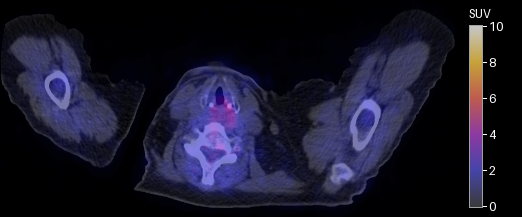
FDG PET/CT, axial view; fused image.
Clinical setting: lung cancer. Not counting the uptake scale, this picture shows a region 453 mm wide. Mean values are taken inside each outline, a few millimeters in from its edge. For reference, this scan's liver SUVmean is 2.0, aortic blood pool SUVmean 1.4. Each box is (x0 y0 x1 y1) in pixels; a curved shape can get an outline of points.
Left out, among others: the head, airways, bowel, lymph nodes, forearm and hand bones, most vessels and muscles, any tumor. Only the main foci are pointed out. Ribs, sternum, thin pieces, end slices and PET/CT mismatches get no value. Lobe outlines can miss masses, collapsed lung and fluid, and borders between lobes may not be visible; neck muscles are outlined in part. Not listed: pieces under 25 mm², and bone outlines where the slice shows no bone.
Lower neck.
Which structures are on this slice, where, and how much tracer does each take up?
Structures:
- Right thyroid lobe: (192 107 198 116)
- Left deep back muscles (part): (215 165 242 185); SUVmean 1.9
- Right deep back muscles (part): (175 154 199 177); SUVmean 1.6
- Left humerus: (350 99 380 151); SUVmean 1.6
- Right humerus: (45 71 69 109); SUVmean 1.6
- Left scapula: (331 164 353 183)
- Cervical vertebra: (184 125 240 184); SUVmean 2.5
There is a focus of increased uptake in the lower neck, left of the midline, next to the spine (peak SUV 4.1 in this picture), at (209 96 236 127).